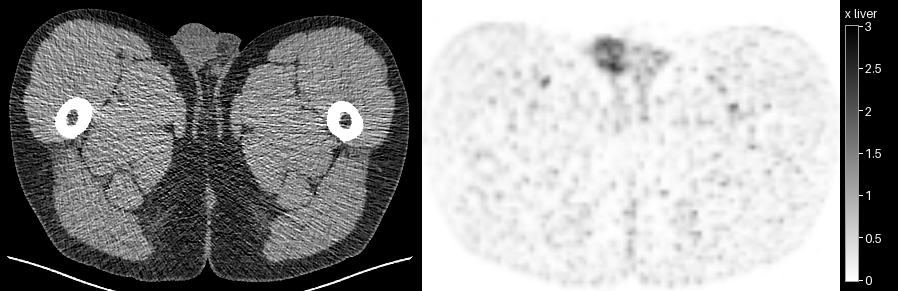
PET/CT with FDG, axial view; CT on the left, PET in inverted gray scale on the right.
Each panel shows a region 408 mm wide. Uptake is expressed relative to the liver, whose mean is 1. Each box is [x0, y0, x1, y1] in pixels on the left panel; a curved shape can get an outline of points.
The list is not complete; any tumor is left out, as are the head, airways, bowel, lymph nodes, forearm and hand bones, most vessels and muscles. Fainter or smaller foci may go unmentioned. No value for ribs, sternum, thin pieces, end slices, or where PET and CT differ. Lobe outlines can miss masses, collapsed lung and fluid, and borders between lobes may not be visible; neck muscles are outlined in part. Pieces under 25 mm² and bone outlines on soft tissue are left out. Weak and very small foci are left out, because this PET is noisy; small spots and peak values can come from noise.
Upper thighs.
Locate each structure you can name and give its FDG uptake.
On this slice:
- Left gluteus maximus: [271, 158, 364, 257]; mean uptake 0.2 times the liver's
- Right gluteus maximus: [57, 158, 147, 257]; mean uptake 0.2 times the liver's
- Left femur: [327, 100, 363, 141]; mean uptake 0.2 times the liver's
- Right femur: [55, 97, 92, 138]; mean uptake 0.1 times the liver's